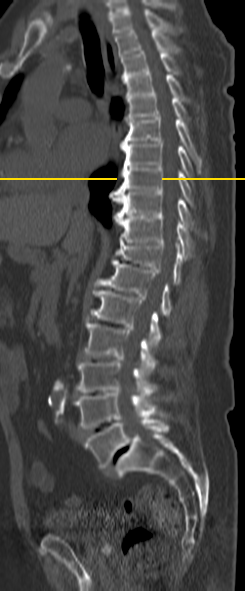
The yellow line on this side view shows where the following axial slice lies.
The line runs through the body of T8.
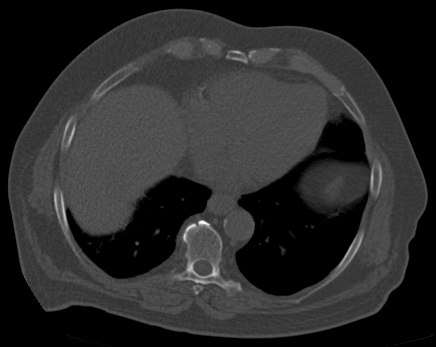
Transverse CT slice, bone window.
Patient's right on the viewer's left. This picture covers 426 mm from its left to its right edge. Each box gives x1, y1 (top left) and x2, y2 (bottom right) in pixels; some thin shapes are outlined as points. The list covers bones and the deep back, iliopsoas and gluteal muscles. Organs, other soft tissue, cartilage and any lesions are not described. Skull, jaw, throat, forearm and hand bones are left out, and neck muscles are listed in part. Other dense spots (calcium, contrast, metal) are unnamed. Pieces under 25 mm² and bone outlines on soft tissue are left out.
On this slice:
- Part of T7: x1=193 y1=285 x2=202 y2=294
- T8: outline 199,219 208,222 222,241 218,274 226,281 234,282 232,295 212,281 201,283 186,278 167,283 167,276 187,268 189,259 183,236 186,228 197,224
- Left rib 6: outline 341,87 352,99 365,123 356,120 343,101 333,94 339,93
- Left rib 7: x1=370 y1=162 x2=380 y2=198
- Left rib 8: outline 360,233 362,233 362,238 359,246 345,268 328,283 307,295 333,274 346,255 353,239 and x1=237 y1=283 x2=241 y2=290
- Right rib 6: outline 124,67 128,67 121,70 120,75 123,76 128,73 125,77 113,84 105,94 98,98 92,98 93,93 102,82
- Right rib 7: x1=61 y1=118 x2=75 y2=149
- Right rib 8: outline 56,188 60,190 63,199 69,240 80,258 73,251 59,223 55,206
- Sternum: x1=227 y1=50 x2=246 y2=61
- Left paraspinal muscles: x1=204 y1=287 x2=249 y2=312
- Right paraspinal muscles: x1=146 y1=284 x2=191 y2=306